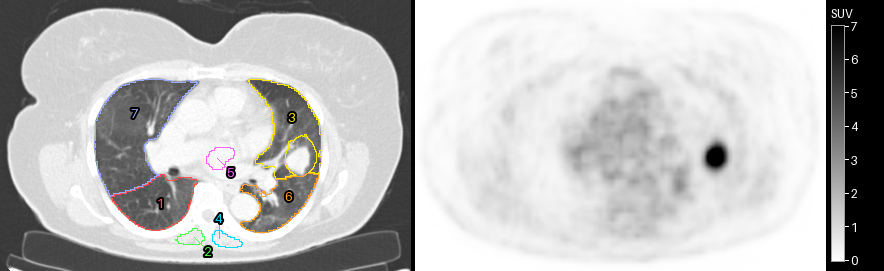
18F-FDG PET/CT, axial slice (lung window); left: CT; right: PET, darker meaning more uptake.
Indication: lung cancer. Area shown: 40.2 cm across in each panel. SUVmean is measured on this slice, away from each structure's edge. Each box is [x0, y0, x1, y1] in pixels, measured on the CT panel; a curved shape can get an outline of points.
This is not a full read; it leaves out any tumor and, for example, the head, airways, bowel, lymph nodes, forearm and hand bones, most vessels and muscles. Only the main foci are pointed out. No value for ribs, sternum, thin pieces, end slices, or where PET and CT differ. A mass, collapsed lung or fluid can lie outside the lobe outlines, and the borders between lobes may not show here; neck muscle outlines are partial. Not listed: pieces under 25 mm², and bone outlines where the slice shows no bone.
Chest.
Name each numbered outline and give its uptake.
1: right lower lobe, SUVmean 0.6
2: right deep back muscles, SUVmean 0.8
3: left upper lobe, SUVmean 0.7
4: left deep back muscles, SUVmean 1.0
5: left atrium
6: left lower lobe, SUVmean 0.8
7: right upper lobe, SUVmean 0.5
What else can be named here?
Aorta: [177, 99, 216, 132] and [231, 193, 257, 220]; SUVmean 2.0
Pulmonary artery: [157, 140, 201, 166] and [265, 177, 274, 187]; SUVmean 2.0
Main pulmonary artery: [215, 88, 245, 118]
Left scapula: [322, 171, 347, 203]
Right scapula: [71, 186, 111, 222]
Sternum: [191, 67, 225, 78]
Vertebrae (parts of two levels): outline 203,185 212,185 220,193 218,214 234,230 234,235 224,231 220,224 210,224 216,215 211,208 204,208 198,212 206,224 193,220 199,207 217,205 219,201 216,193 and [195, 187, 206, 200] and [181, 224, 192, 234] and [199, 225, 214, 237]
Right ribs: [121, 71, 147, 83] and [89, 99, 102, 124] and [88, 144, 96, 176] and outline 105,197 128,221 148,231 173,227 187,215 191,205 195,211 190,221 173,235 146,236 132,232 121,223 112,213
Left ribs: [266, 76, 284, 81] and [308, 96, 322, 123] and [320, 148, 327, 181] and outline 309,204 307,212 290,230 267,240 252,240 237,234 222,213 226,208 244,230 265,234 287,225
Focal uptake in the left lung field, in or next to the left upper lobe, at [289, 142, 312, 170]: peak above SUV 7, the top of the scale.